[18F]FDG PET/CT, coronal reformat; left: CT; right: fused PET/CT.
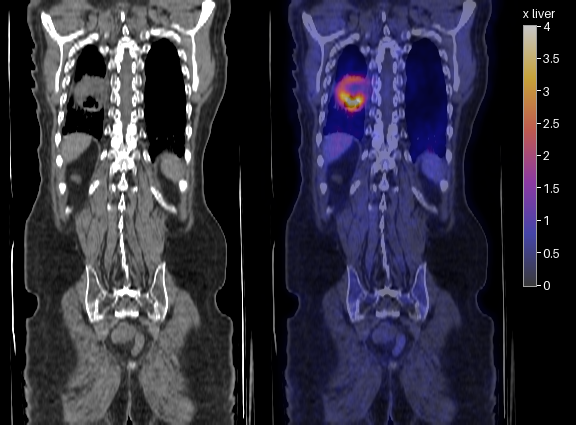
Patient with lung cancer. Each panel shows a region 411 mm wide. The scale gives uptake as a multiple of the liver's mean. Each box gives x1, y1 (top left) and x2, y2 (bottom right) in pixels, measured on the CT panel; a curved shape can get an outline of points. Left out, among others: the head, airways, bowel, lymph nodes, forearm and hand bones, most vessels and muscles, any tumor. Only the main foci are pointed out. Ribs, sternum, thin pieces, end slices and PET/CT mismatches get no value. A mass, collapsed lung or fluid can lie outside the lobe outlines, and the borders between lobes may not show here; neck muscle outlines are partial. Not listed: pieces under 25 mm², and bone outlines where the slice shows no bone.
The plane lies in the back part of the trunk.
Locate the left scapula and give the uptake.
Outline 205,0 211,0 214,5 202,27 198,27 194,34 197,86 196,90 193,90 193,53 190,52 193,49 192,37 189,33 182,33 181,30 175,30 175,28 176,25 179,28 184,28 185,31 187,28 194,28 200,18; mean uptake 0.4 times the liver's.
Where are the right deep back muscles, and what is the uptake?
At x1=79 y1=178 x2=122 y2=286 and x1=100 y1=12 x2=121 y2=43 and x1=102 y1=169 x2=104 y2=174; mean uptake 0.4 times the liver's.
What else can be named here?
Right gluteus medius: x1=76 y1=275 x2=85 y2=293
Right scapula: outline 42,12 44,12 45,16 49,16 55,33 59,34 60,37 69,37 70,34 75,34 76,31 82,31 80,36 74,36 73,40 68,40 67,43 63,44 61,71 58,75 58,90 56,90 56,72 61,61 60,47 44,27; mean uptake 0.5 times the liver's
Left upper lobe: x1=149 y1=37 x2=178 y2=65
Right ribs: outline 90,34 97,34 97,40 93,40 92,43 83,43 79,49 76,49 75,52 72,52 70,55 70,50 72,47 74,47 75,44 80,44 81,41 86,41 and x1=100 y1=47 x2=108 y2=52 and x1=64 y1=59 x2=72 y2=71 and x1=108 y1=59 x2=113 y2=68 and x1=62 y1=75 x2=69 y2=86 and x1=111 y1=75 x2=114 y2=86 and x1=111 y1=91 x2=114 y2=102 and x1=60 y1=94 x2=65 y2=105 and x1=108 y1=109 x2=112 y2=115 and x1=58 y1=112 x2=62 y2=124 and x1=105 y1=125 x2=110 y2=133 and x1=56 y1=134 x2=59 y2=146 and x1=101 y1=150 x2=107 y2=158 and x1=56 y1=156 x2=61 y2=165 and x1=89 y1=181 x2=98 y2=193 and x1=59 y1=184 x2=63 y2=193 and x1=66 y1=209 x2=69 y2=211
Left gluteus medius: x1=166 y1=275 x2=179 y2=299
Right lower lobe: outline 74,72 89,72 89,74 81,74 72,87 72,99 77,108 82,109 86,116 93,116 94,112 99,112 103,106 102,130 99,140 97,136 87,133 86,130 66,130 65,133 62,130 65,124 65,109 and x1=91 y1=69 x2=104 y2=74; mean uptake 0.8 times the liver's
Liver: x1=62 y1=131 x2=91 y2=161; mean uptake on this slice 1.0 times the whole liver's mean
Right gluteus maximus: x1=62 y1=291 x2=118 y2=424; mean uptake 0.3 times the liver's
Vertebrae (parts of 16 levels): x1=121 y1=12 x2=123 y2=21 and x1=122 y1=25 x2=128 y2=36 and x1=140 y1=31 x2=147 y2=40 and x1=116 y1=37 x2=137 y2=49 and x1=110 y1=47 x2=123 y2=58 and x1=130 y1=47 x2=140 y2=55 and x1=116 y1=59 x2=120 y2=71 and x1=132 y1=62 x2=134 y2=74 and x1=116 y1=78 x2=119 y2=93 and x1=132 y1=78 x2=135 y2=93 and x1=116 y1=94 x2=119 y2=105 and x1=132 y1=97 x2=136 y2=105 and x1=114 y1=109 x2=120 y2=124 and x1=131 y1=109 x2=136 y2=121 and x1=111 y1=125 x2=122 y2=149 and x1=126 y1=125 x2=137 y2=149 and x1=108 y1=150 x2=139 y2=171 and x1=110 y1=162 x2=115 y2=177 and x1=133 y1=169 x2=135 y2=174 and x1=117 y1=172 x2=127 y2=190 and x1=109 y1=184 x2=113 y2=190 and x1=133 y1=187 x2=136 y2=193 and x1=118 y1=194 x2=124 y2=211 and x1=107 y1=203 x2=110 y2=208 and x1=119 y1=216 x2=122 y2=230 and x1=120 y1=234 x2=123 y2=249 and x1=122 y1=250 x2=124 y2=265 and x1=124 y1=266 x2=127 y2=277; mean uptake 0.6 times the liver's
Left ribs: x1=150 y1=28 x2=179 y2=40 and x1=142 y1=44 x2=148 y2=52 and x1=179 y1=50 x2=185 y2=58 and x1=138 y1=59 x2=143 y2=68 and x1=182 y1=66 x2=188 y2=77 and x1=137 y1=75 x2=140 y2=86 and x1=185 y1=84 x2=190 y2=96 and x1=138 y1=91 x2=142 y2=102 and x1=187 y1=103 x2=191 y2=118 and x1=138 y1=109 x2=143 y2=118 and x1=186 y1=125 x2=191 y2=140 and x1=139 y1=131 x2=145 y2=136 and x1=185 y1=150 x2=190 y2=161 and x1=144 y1=153 x2=149 y2=161 and x1=180 y1=181 x2=186 y2=193 and outline 151,187 154,187 154,190 158,191 164,200 164,205 175,206 175,211 171,211 170,208 163,208 161,203 158,202 152,193
Left deep back muscles: x1=125 y1=162 x2=162 y2=286 and x1=127 y1=9 x2=146 y2=36; mean uptake 0.4 times the liver's
Left lower lobe: x1=145 y1=53 x2=185 y2=158; mean uptake 0.5 times the liver's
Right upper lobe: x1=75 y1=44 x2=104 y2=71; mean uptake 0.7 times the liver's
Right ilium: x1=85 y1=266 x2=101 y2=318; mean uptake 0.6 times the liver's
Left ilium: x1=150 y1=262 x2=167 y2=318; mean uptake 0.6 times the liver's
Left gluteus maximus: x1=140 y1=291 x2=197 y2=424; mean uptake 0.3 times the liver's
Spleen: x1=161 y1=153 x2=182 y2=180
Sacrum: outline 124,284 129,284 129,291 148,294 148,299 151,300 151,305 154,306 156,318 149,318 144,306 140,305 134,296 130,296 129,293 122,293 116,302 104,309 102,318 98,318 96,321 97,303 103,299 103,291 105,294 113,294 114,291 122,291 and x1=115 y1=300 x2=137 y2=315; mean uptake 0.4 times the liver's
Increased uptake in the chest, right of the midline, next to the right lower lobe covers x1=74 y1=75 x2=105 y2=115 (peak above 4 times the liver's mean, the top of the scale).